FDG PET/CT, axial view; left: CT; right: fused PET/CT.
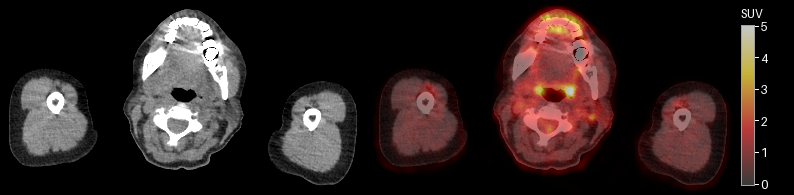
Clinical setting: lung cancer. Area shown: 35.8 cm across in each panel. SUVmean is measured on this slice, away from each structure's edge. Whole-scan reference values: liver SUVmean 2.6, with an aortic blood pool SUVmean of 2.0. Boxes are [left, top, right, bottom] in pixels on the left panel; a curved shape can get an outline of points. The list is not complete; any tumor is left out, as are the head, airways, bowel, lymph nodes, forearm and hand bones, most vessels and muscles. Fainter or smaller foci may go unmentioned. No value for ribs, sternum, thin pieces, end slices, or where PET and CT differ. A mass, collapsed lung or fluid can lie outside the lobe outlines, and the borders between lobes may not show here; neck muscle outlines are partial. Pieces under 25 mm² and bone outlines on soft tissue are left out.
Level of the upper cervical spine.
[{"structure": "left humerus", "location": "[304, 108, 320, 130]", "uptake": "SUVmean about 0.6"}, {"structure": "right humerus", "location": "[47, 92, 63, 113]", "uptake": "SUVmean about 0.6"}, {"structure": "cervical vertebra", "location": "[155, 107, 200, 144]"}]
There is a focus of increased uptake at the level of the upper neck, left of the midline, in front of the spine (peak over SUV 5, where the scale ends), at [194, 86, 204, 96]. There is a focus of increased uptake at the level of the upper neck, near the midline, in front of the spine (peak SUV 4.3 in this picture), at [166, 87, 172, 93].